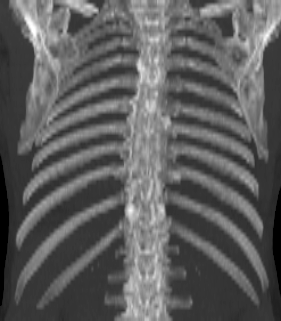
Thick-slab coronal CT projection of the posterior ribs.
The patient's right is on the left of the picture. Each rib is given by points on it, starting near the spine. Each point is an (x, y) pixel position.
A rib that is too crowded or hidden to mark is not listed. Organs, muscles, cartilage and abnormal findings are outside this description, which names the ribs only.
Right rib 1: (118, 8) (98, 15)
Right rib 2: (121, 18) (101, 23)
Right rib 3: (122, 28) (102, 33)
Right rib 4: (124, 41) (103, 49) (82, 60)
Right rib 5: (123, 60) (102, 65) (80, 76)
Right rib 6: (121, 81) (100, 86) (78, 97)
Right rib 7: (119, 104) (97, 109) (76, 117)
Right rib 8: (117, 126) (96, 131) (75, 138)
Right rib 9: (116, 147) (95, 151) (74, 162)
Right rib 10: (115, 170) (93, 175) (73, 187)
Right rib 11: (115, 200) (94, 210) (74, 222)
Right rib 12: (116, 231) (96, 249) (76, 266)
Left rib 1: (175, 5)
Left rib 2: (179, 18) (199, 15)
Left rib 3: (181, 28) (202, 28)
Left rib 4: (182, 43) (203, 47)
Left rib 5: (181, 64) (202, 68) (221, 77)
Left rib 6: (179, 85) (200, 89) (220, 97)
Left rib 7: (177, 108) (198, 112) (218, 118)
Left rib 8: (176, 129) (196, 132) (217, 139)
Left rib 9: (175, 151) (195, 152) (216, 162)
Left rib 10: (174, 170) (194, 177) (215, 187)
Left rib 11: (173, 197) (194, 206) (215, 217)
Left rib 12: (174, 227) (196, 240) (217, 257)